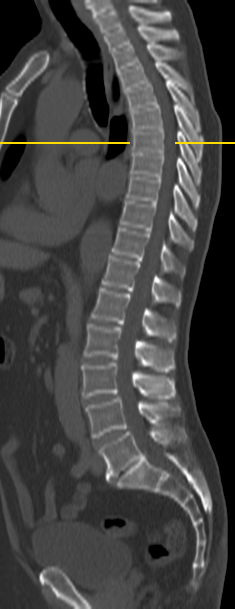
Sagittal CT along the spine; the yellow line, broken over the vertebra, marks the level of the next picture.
The line crosses the T7 vertebral body.
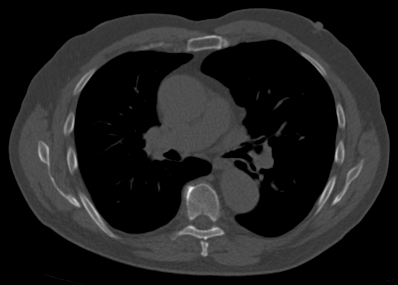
Axial CT, bone window.
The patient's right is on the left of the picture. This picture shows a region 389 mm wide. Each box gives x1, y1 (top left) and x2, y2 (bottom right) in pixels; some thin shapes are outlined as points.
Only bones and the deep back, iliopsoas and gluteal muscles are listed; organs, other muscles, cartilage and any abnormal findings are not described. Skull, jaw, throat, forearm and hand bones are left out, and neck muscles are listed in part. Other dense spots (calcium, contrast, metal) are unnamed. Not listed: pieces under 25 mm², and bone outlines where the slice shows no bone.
[{"structure": "part of T6", "location": "x1=200 y1=241 x2=207 y2=256"}, {"structure": "T7 vertebra", "location": "x1=186 y1=184 x2=219 y2=220 and x1=171 y1=226 x2=224 y2=239"}, {"structure": "left 4th rib", "location": "x1=302 y1=53 x2=324 y2=76"}, {"structure": "left 5th rib", "location": "x1=337 y1=105 x2=344 y2=128"}, {"structure": "left 6th rib", "location": "x1=334 y1=141 x2=344 y2=163"}, {"structure": "left 7th rib", "location": "x1=314 y1=177 x2=334 y2=214"}, {"structure": "right 4th rib", "location": "x1=75 y1=69 x2=93 y2=94"}, {"structure": "right 5th rib", "location": "x1=65 y1=113 x2=73 y2=134"}, {"structure": "right 6th rib", "location": "x1=67 y1=148 x2=76 y2=173"}, {"structure": "right 7th rib", "location": "outline 80,194 88,199 101,220 116,237 110,236 93,219"}, {"structure": "sternum", "location": "x1=187 y1=35 x2=224 y2=50"}, {"structure": "left scapula", "location": "outline 360,162 362,162 362,166 359,173 351,181 341,198 334,203 336,195 345,183 348,171"}, {"structure": "right scapula", "location": "outline 39,141 44,142 49,148 50,172 55,183 63,192 74,196 79,203 78,206 63,196 54,185 47,165 39,158"}, {"structure": "left deep back muscles", "location": "x1=211 y1=238 x2=253 y2=257"}, {"structure": "right deep back muscles", "location": "x1=155 y1=237 x2=197 y2=256"}]